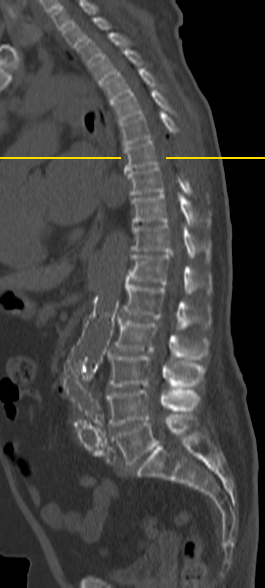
Sagittal CT along the spine; the yellow line, broken over the vertebra, marks the level of the next picture.
The line crosses the T8 vertebral body.
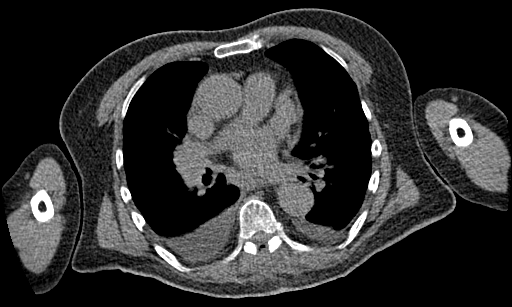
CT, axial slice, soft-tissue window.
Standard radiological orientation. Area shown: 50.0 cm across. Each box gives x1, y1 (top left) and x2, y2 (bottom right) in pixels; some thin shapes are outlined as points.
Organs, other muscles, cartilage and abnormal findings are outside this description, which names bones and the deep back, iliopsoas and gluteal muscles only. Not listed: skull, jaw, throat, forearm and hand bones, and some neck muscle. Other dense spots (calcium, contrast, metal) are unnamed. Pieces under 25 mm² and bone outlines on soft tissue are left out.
The T8 vertebra is at x1=240 y1=200 x2=279 y2=237 and x1=244 y1=246 x2=254 y2=253 and x1=269 y1=241 x2=279 y2=251. Part of T9 at x1=269 y1=237 x2=277 y2=243. The left 4th rib is at x1=323 y1=47 x2=347 y2=69. Left 5th rib: x1=361 y1=101 x2=370 y2=119. Left 6th rib at x1=372 y1=141 x2=380 y2=156. Left 7th rib at x1=369 y1=172 x2=377 y2=192. Left 8th rib: x1=338 y1=212 x2=365 y2=248. Left 9th rib at x1=280 y1=228 x2=311 y2=251. Right 4th rib at x1=121 y1=78 x2=143 y2=117. The right 5th rib is at x1=117 y1=150 x2=122 y2=168. Right 6th rib: x1=121 y1=187 x2=130 y2=202. The right 7th rib is at x1=132 y1=212 x2=143 y2=231. Right 8th rib at x1=155 y1=246 x2=190 y2=271. Right 9th rib: x1=223 y1=240 x2=241 y2=263. Sternum at x1=214 y1=38 x2=253 y2=57. The left humerus is at x1=449 y1=119 x2=472 y2=146. The right humerus is at x1=31 y1=190 x2=53 y2=222. Left deep back muscles at x1=268 y1=249 x2=314 y2=273. Right deep back muscles at x1=218 y1=255 x2=265 y2=276.